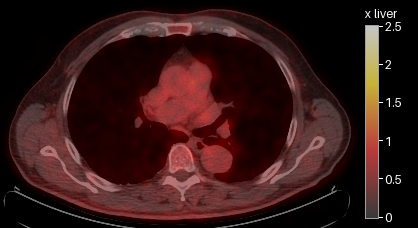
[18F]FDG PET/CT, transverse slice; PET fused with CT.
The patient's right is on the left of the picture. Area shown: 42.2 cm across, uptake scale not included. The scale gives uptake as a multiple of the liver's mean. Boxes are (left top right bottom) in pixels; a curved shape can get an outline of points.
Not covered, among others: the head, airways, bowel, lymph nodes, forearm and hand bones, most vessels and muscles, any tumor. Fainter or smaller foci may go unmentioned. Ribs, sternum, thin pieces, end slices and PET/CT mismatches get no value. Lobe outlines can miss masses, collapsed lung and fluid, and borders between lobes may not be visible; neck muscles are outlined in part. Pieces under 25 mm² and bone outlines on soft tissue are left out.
Chest.
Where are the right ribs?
At (108 34 124 42) and (63 78 74 113) and (65 139 79 163) and (87 173 117 190).
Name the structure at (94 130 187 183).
Right lower lobe, mean uptake 0.3 times the liver's.
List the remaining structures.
Sternum: (162 23 191 34)
Right deep back muscles: (144 186 178 204); mean uptake 0.4 times the liver's
Left upper lobe: (185 34 292 138); mean uptake 0.2 times the liver's
Left deep back muscles: (187 186 219 204); mean uptake 0.4 times the liver's
Left ribs: (238 33 245 38) and (277 59 294 89) and (286 119 296 146) and (257 162 280 183)
Right upper lobe: (69 34 183 169); mean uptake 0.2 times the liver's
Pulmonary artery: (152 65 210 123) and (222 127 229 135); mean uptake 0.7 times the liver's
Aorta: (200 144 232 173) and (160 69 188 94); mean uptake 0.7 times the liver's
Left scapula: outline 316,137 323,139 322,144 317,148 309,150 301,157 292,170 271,182 276,175 289,170
Left lower lobe: (204 128 284 182); mean uptake 0.2 times the liver's
Right scapula: outline 46,146 54,148 66,170 72,176 80,181 87,182 97,191 91,190 72,178 56,157 44,155 41,150
Vertebra: (169 144 194 172) and (163 177 198 194); mean uptake 0.7 times the liver's